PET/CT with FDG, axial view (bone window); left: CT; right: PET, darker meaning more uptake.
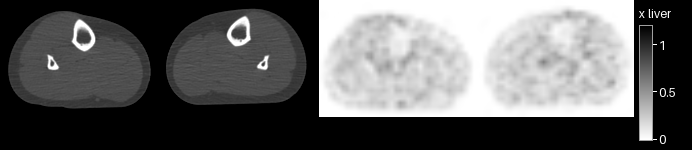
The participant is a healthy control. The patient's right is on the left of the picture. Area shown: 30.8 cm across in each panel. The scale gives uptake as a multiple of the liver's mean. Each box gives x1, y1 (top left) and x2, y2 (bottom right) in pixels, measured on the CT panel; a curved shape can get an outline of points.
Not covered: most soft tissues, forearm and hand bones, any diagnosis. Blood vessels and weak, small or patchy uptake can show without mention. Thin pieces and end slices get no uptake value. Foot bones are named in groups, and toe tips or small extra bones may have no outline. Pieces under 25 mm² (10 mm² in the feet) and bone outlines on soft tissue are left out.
Lower legs.
Anatomy and uptake:
Left fibula: x1=257 y1=55 x2=268 y2=70
Right fibula: x1=47 y1=54 x2=58 y2=70
Left tibia: x1=226 y1=15 x2=250 y2=47; mean uptake 0.1 times the liver's
Right tibia: x1=71 y1=19 x2=95 y2=52; mean uptake 0.1 times the liver's